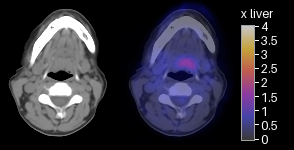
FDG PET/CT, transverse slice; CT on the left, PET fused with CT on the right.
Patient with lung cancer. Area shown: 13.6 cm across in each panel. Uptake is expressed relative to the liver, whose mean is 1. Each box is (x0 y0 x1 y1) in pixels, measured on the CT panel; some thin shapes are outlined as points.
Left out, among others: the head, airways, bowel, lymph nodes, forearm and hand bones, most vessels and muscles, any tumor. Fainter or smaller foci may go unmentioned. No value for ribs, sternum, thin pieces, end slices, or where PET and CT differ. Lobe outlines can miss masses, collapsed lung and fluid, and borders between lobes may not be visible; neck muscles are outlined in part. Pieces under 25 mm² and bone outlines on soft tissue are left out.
Level of the middle cervical spine.
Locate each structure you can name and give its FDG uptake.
Structures:
- Cervical vertebrae (parts of two levels): (53 83 67 95) and (49 87 54 94) and (65 88 70 94) and (39 94 48 102) and (67 97 81 105) and (44 100 55 107) and (57 111 64 117)
A focus of increased uptake lies at the level of the middle of the neck, near the midline, in front of the spine, at (61 60 72 66); up to 1.6 x liver.